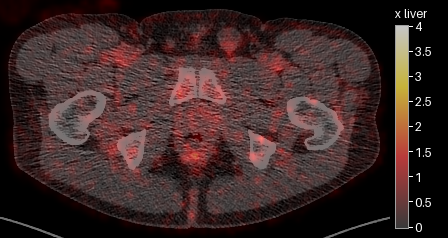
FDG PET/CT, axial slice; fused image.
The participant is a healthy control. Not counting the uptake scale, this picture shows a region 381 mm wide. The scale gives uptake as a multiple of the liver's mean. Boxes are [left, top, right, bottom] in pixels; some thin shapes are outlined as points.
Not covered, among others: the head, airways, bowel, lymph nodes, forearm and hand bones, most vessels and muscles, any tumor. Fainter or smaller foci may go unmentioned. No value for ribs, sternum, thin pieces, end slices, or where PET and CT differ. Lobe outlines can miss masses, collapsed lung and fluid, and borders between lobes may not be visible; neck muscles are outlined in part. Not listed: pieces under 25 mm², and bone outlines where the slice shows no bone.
Pelvis.
On this slice:
Left gluteus maximus: [209, 148, 343, 212]; mean uptake 0.2 times the liver's
Right gluteus maximus: [44, 144, 178, 211]; mean uptake 0.2 times the liver's
Left iliopsoas: [284, 67, 308, 90]; mean uptake 0.2 times the liver's
Right iliopsoas: [84, 62, 111, 86]; mean uptake 0.2 times the liver's
Left pubic bone: [199, 67, 226, 104]; mean uptake 0.7 times the liver's
Left ischium: [249, 130, 275, 169]; mean uptake 0.5 times the liver's
Right ischium: [116, 130, 146, 169]; mean uptake 0.6 times the liver's
Right pubic bone: [169, 67, 195, 106]; mean uptake 0.9 times the liver's
Left femur: [286, 96, 342, 149]; mean uptake 0.2 times the liver's
Right femur: [49, 90, 105, 144]; mean uptake 0.2 times the liver's